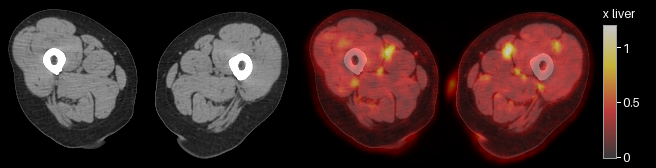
18F-FDG PET/CT, axial slice; left: CT; right: fused PET/CT.
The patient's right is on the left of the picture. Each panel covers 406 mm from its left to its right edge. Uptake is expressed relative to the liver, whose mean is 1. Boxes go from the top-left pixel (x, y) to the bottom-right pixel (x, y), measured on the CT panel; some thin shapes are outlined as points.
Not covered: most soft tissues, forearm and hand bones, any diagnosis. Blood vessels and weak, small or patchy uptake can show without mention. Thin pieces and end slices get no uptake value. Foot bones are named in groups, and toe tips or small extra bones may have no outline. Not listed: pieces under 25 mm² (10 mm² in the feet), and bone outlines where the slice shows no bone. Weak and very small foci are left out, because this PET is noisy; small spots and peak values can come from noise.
Thigh level.
Structures:
Left femur: (229, 53) to (252, 80); mean uptake 0.3 times the liver's
Right femur: (43, 48) to (65, 74); mean uptake 0.3 times the liver's